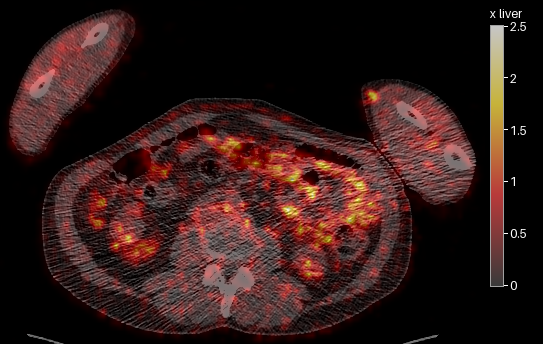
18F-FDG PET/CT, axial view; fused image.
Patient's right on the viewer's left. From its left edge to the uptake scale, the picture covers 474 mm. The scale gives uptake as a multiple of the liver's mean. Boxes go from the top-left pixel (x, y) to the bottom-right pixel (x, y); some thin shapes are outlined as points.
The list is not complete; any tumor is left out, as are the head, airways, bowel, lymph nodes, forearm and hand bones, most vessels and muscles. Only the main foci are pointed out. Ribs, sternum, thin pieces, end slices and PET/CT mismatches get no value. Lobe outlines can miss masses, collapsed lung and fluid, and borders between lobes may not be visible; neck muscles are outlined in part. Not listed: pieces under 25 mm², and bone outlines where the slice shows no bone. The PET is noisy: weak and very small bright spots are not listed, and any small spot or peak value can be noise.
Abdominal level.
The left kidney is at (290, 243) to (329, 278). Aorta, (222, 196) to (243, 213), mean uptake 0.8 times the liver's. Inferior vena cava at (196, 206) to (218, 219). The left deep back muscles are at (235, 281) to (296, 323), mean uptake 0.2 times the liver's. The right deep back muscles are at (157, 278) to (219, 322), mean uptake 0.2 times the liver's. Left psoas (258, 230) to (279, 270): mean uptake 0.1 times the liver's. Right psoas (171, 226) to (197, 266): mean uptake 0.3 times the liver's. The vertebrae (parts of two levels) are at (211, 252) to (225, 257) and (203, 264) to (217, 283) and (238, 266) to (253, 285) and outline (215, 272) (224, 278) (225, 284) (231, 284) (237, 274) (250, 284) (248, 288) (238, 286) (234, 291) (227, 316) (221, 311) (221, 301) (225, 294) (221, 293) (219, 286) (209, 283).